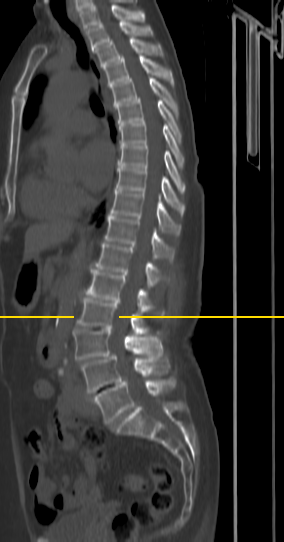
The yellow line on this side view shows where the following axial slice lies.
The line crosses the L2 vertebral body.
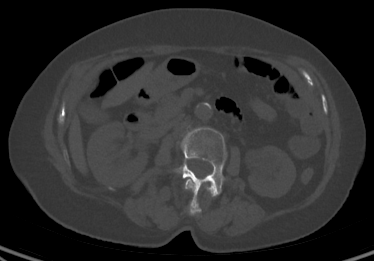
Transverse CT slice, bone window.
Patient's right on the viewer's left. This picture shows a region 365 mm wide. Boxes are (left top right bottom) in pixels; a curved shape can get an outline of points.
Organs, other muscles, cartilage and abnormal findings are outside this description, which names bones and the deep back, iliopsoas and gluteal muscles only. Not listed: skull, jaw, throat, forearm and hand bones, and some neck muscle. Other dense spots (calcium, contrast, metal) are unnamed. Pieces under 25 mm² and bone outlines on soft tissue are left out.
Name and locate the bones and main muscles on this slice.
Anatomy:
- Part of L1: (190 203 200 213) and (185 180 194 189) and (206 185 214 195)
- L2 vertebra: (174 128 226 194)
- Right 10th rib: (59 108 64 123)
- Right 11th rib: (64 151 68 163)
- Left deep back muscles: (202 192 257 232)
- Right deep back muscles: (126 180 185 227)
- Left psoas: (229 148 238 174)
- Right psoas: (156 138 170 164)